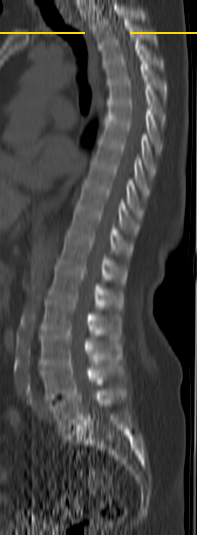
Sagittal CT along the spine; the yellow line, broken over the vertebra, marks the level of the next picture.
The line crosses the T2 vertebral body.
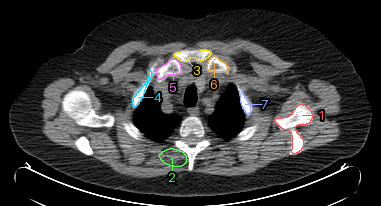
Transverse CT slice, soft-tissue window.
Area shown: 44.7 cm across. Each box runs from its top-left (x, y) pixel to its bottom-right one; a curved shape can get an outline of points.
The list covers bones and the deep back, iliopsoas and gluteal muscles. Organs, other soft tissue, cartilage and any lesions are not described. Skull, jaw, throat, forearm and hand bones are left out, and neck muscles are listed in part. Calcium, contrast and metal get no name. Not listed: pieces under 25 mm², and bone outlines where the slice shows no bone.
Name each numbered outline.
1: left scapula
2: right deep back muscles
3: sternum
4: right 1st rib
5: right clavicle
6: left clavicle
7: left 1st rib
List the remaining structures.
T2 vertebra: (180, 118) to (203, 136) and outline (205, 142) (208, 144) (195, 154) (191, 169) (189, 169) (189, 157) (178, 144) (180, 143) (190, 149) (197, 149)
Part of T3: (197, 142) to (204, 148) and (177, 142) to (184, 145)
Left 2nd rib: (238, 127) to (254, 140)
Right 2nd rib: (125, 124) to (140, 138)
Right humerus: (63, 90) to (91, 121)
Right scapula: (76, 110) to (113, 126) and (76, 137) to (91, 153)
Left deep back muscles: (197, 148) to (221, 167)